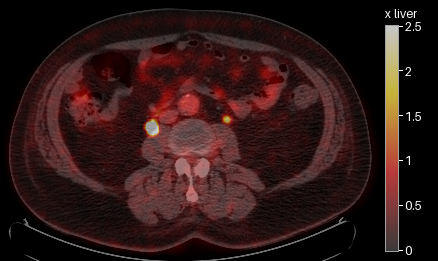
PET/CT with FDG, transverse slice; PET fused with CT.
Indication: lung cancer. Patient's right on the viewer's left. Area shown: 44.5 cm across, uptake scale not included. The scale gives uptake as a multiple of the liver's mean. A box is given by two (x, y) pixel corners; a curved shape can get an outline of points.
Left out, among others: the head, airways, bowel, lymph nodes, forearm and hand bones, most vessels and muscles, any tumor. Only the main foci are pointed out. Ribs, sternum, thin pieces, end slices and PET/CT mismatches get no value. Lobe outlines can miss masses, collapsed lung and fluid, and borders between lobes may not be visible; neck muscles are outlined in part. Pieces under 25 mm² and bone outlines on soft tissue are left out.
Abdomen.
[{"structure": "aorta", "location": "(177, 94)-(198, 114)", "uptake": "mean uptake 0.8 times the liver's"}, {"structure": "inferior vena cava", "location": "(159, 110)-(178, 123)"}, {"structure": "left deep back muscles", "location": "(199, 174)-(251, 217)", "uptake": "mean uptake 0.3 times the liver's"}, {"structure": "right deep back muscles", "location": "(131, 175)-(183, 219)", "uptake": "mean uptake 0.3 times the liver's"}, {"structure": "left psoas", "location": "(215, 125)-(237, 162)", "uptake": "mean uptake 0.3 times the liver's"}, {"structure": "right psoas", "location": "(144, 126)-(167, 164)", "uptake": "mean uptake 0.3 times the liver's"}, {"structure": "vertebrae (parts of two levels)", "location": "(175, 159)-(182, 171) and (201, 159)-(208, 175) and (179, 162)-(188, 175) and (195, 164)-(203, 176) and (186, 180)-(196, 201)"}]
There is also increased uptake at (146, 121)-(157, 134) (peak above 2.5 times the liver's mean, the top of the scale).